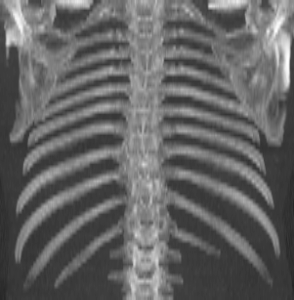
CT, coronal projection of the back half of the rib cage (maximum intensity).
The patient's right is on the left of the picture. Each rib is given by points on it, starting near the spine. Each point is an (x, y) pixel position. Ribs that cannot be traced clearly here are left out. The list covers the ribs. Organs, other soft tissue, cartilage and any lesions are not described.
Right 1st rib: (116, 4) (95, 11)
Left 1st rib: (174, 3) (195, 9)
Right 2nd rib: (116, 14) (95, 22) (74, 31)
Left 2nd rib: (174, 15) (196, 22) (216, 29)
Right 3rd rib: (116, 37) (95, 38)
Left 3rd rib: (174, 33) (195, 37)
Right 4th rib: (117, 53) (96, 57) (76, 64)
Left 4th rib: (175, 51) (196, 54) (216, 63)
Right 5th rib: (117, 70) (96, 74) (75, 81)
Left 5th rib: (175, 70) (196, 74) (216, 82)
Right 6th rib: (116, 89) (95, 92) (74, 99)
Left 6th rib: (175, 89) (195, 93) (216, 100)
Right 7th rib: (115, 105) (93, 109) (72, 118)
Left 7th rib: (173, 110) (193, 111) (213, 119)
Right 8th rib: (113, 128) (92, 130) (71, 139)
Left 8th rib: (171, 128) (192, 131) (213, 138)
Right 9th rib: (113, 152) (92, 155) (72, 165)
Left 9th rib: (171, 149) (192, 151) (213, 160)
Right 10th rib: (114, 173) (94, 183) (75, 192)
Left 10th rib: (173, 172) (194, 177) (216, 187)
Right 11th rib: (116, 200) (96, 211) (75, 224)
Left 11th rib: (175, 198) (196, 210) (217, 224)
Right 12th rib: (117, 228) (95, 244) (74, 263)
Left 12th rib: (175, 230) (196, 241) (216, 251)